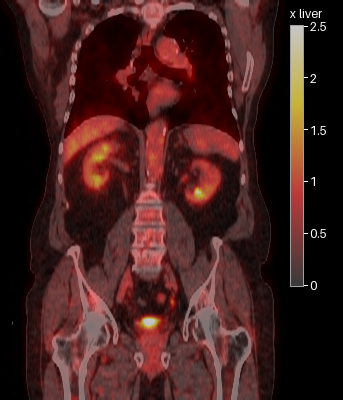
18F-FDG PET/CT, coronal view; PET fused with CT.
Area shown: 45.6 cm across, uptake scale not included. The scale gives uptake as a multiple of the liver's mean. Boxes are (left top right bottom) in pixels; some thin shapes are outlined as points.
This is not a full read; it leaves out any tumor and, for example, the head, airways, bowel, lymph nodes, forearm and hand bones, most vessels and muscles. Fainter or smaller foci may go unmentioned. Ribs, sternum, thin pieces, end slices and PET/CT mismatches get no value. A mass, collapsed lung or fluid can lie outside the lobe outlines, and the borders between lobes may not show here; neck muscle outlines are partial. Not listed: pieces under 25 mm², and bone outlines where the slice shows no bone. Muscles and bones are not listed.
The plane lies in the middle of the trunk.
Left adrenal gland: (178 134 184 143). Right adrenal gland: (122 128 127 130). Urinary bladder, (135 319 157 327), peak over 2.5 x liver, where the scale ends. The left kidney is at (185 159 220 202), mean uptake 1.0 times the liver's. The right kidney is at (82 141 118 186), mean uptake 1.2 times the liver's. Liver (64 116 123 161): here 1.0 times the whole liver's mean. The left lower lobe is at (169 75 238 140), mean uptake 0.3 times the liver's. Right lower lobe (64 44 147 136): mean uptake 0.3 times the liver's. Left upper lobe (164 9 227 80): mean uptake 0.2 times the liver's. The right upper lobe is at (84 16 137 65), mean uptake 0.2 times the liver's. The spleen is at (184 125 238 161), mean uptake 0.7 times the liver's. The left atrium is at (151 87 170 105), mean uptake 0.8 times the liver's. Aorta (145 119 165 180) and (156 37 178 58): mean uptake 0.8 times the liver's. Left iliac vein at (165 266 176 290). Right iliac vein: (116 269 129 302). Pulmonary artery (171 56 187 71): mean uptake 0.9 times the liver's.
Increased uptake in or close to the urinary bladder lies at (144 319 154 324); peak over 2.5 x liver, where the scale ends. Increased uptake in or close to the left kidney lies at (196 191 200 196); peak over 2.5 x liver, where the scale ends.